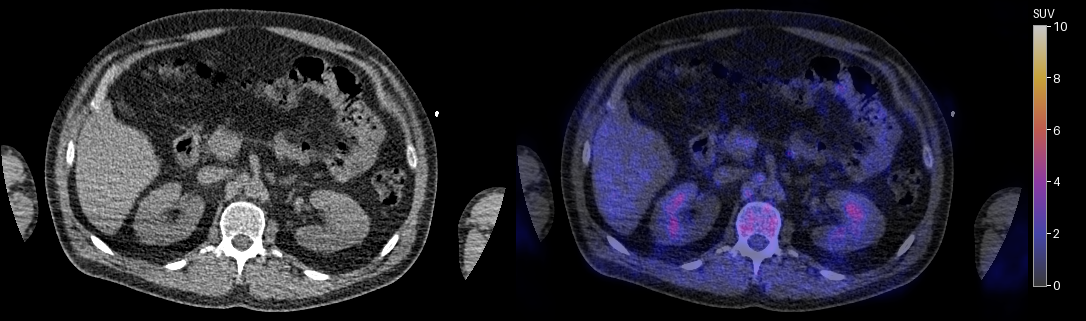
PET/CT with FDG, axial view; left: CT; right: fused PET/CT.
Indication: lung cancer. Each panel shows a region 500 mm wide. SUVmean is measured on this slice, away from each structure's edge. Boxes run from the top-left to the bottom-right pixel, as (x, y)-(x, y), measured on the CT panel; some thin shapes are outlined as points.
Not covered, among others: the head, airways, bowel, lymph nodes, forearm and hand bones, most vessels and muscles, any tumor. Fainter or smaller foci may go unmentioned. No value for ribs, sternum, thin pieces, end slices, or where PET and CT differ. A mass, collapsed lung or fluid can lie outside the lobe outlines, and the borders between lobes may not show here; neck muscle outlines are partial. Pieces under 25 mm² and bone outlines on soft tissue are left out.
Abdominal level.
| Structure | Location | Uptake |
|---|---|---|
| left kidney | (295, 190)-(368, 251) | mean SUV 1.8 |
| right kidney | (134, 182)-(203, 243) | mean SUV 1.8 |
| liver | (75, 101)-(159, 234) | mean SUV 1.3 |
| pancreas | (206, 126)-(236, 160) | mean SUV 1.2 |
| aorta | (244, 178)-(263, 197) | mean SUV 1.2 |
| IVC | (197, 166)-(225, 183) | mean SUV 0.8 |
| portal or splenic vein | (232, 139)-(239, 146) | - |
| left paraspinal muscles | (246, 259)-(316, 297) | mean SUV 1.2 |
| right paraspinal muscles | (158, 256)-(234, 292) | mean SUV 1.4 |
| left psoas muscle | (268, 221)-(274, 240) | - |
| right psoas muscle | (209, 224)-(216, 238) | - |
| vertebra | outline (240, 201) (250, 202) (262, 210) (260, 244) (277, 245) (282, 257) (257, 252) (245, 259) (238, 274) (237, 258) (233, 255) (225, 252) (205, 255) (199, 249) (220, 245) (223, 240) (221, 215) (232, 202) | mean SUV 2.7 |
| right ribs | (67, 141)-(73, 161) and (91, 236)-(111, 254) and (166, 261)-(183, 268) | - |
| left ribs | (408, 146)-(416, 166) and (381, 235)-(397, 255) and (304, 270)-(328, 278) | - |
Increased uptake in or close to the left kidney lies at (334, 207)-(338, 212); SUV up to 4.4 here.